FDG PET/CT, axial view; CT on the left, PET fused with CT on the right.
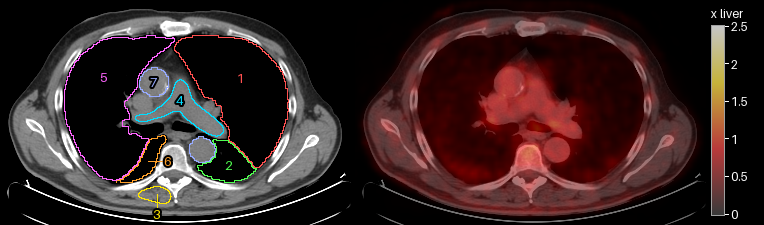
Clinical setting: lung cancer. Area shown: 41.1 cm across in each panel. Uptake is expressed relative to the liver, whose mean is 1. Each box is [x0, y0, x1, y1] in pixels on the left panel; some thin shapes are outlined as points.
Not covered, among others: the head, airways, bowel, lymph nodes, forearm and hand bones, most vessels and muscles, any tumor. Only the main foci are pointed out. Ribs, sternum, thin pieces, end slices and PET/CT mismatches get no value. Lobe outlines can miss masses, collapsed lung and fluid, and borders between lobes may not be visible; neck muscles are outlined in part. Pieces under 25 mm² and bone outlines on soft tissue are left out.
Chest.
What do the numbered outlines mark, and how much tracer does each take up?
1: left upper lobe, mean uptake 0.2 times the liver's
2: left lower lobe, mean uptake 0.4 times the liver's
3: right deep back muscles, mean uptake 0.3 times the liver's
4: pulmonary artery, mean uptake 0.8 times the liver's
5: right upper lobe, mean uptake 0.3 times the liver's
6: right lower lobe
7: aorta, mean uptake 0.8 times the liver's
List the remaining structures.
Left deep back muscles: [180, 185, 214, 203]; mean uptake 0.3 times the liver's
Left scapula: outline 310,135 315,135 318,139 317,141 313,145 304,148 288,166 269,180 274,172 284,167 299,153 307,137
Right scapula: outline 27,119 37,122 42,127 49,145 70,164 70,167 65,165 53,152 40,133 29,127
Sternum: [164, 21, 191, 35]
Vertebrae (parts of two levels): [160, 145, 187, 171] and [159, 177, 168, 182] and [179, 177, 188, 182] and [157, 179, 190, 197]; mean uptake 1.0 times the liver's
Right ribs: [102, 29, 128, 38] and [64, 49, 80, 70] and [55, 90, 61, 111] and outline 62,134 68,136 77,155 79,167 70,156 and outline 158,166 160,168 159,175 143,187 136,189 118,188 149,177
Left ribs: [236, 33, 259, 44] and [279, 61, 290, 80] and [289, 98, 295, 116] and [270, 136, 288, 166] and outline 191,170 205,179 232,185 235,188 210,187 190,176 187,173